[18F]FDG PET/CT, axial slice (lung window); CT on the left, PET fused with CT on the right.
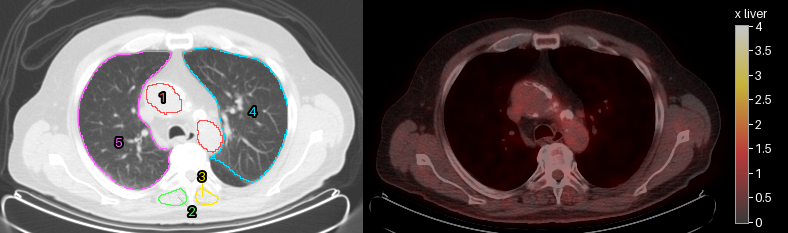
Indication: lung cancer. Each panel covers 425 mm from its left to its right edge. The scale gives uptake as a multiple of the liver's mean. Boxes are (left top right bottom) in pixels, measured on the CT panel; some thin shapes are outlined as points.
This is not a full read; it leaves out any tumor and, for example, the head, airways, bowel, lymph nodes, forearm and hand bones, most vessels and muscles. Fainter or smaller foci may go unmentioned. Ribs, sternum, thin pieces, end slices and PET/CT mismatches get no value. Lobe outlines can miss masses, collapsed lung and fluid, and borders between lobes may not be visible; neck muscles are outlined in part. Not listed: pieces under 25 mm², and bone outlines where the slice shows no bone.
Chest.
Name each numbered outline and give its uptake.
1: aorta, about 0.6 x liver
2: right paraspinal muscles, about 0.4 x liver
3: left paraspinal muscles, about 0.6 x liver
4: upper lobe of the left lung, about 0.2 x liver
5: upper lobe of the right lung, about 0.2 x liver
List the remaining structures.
Lower lobe of the left lung: (210 159 250 187)
Left scapula: outline 316,131 321,132 321,139 308,147 299,165 279,183 279,190 268,195 268,190 297,165 304,154 311,134
Right scapula: outline 51,154 59,155 70,174 75,178 94,187 102,195 118,201 116,203 102,202 101,195 93,188 72,178 62,165 51,164
Sternum: (167 34 192 49)
Vertebrae (parts of two levels): (177 144 204 164) and (164 164 216 192) and (185 185 195 202)
Right ribs: (76 63 96 96) and outline 81,154 84,154 95,169 112,184 133,194 143,195 127,198 111,191 96,179 and (165 162 175 178)
Left ribs: (237 47 249 54) and (267 60 284 80) and (288 100 295 131) and (205 163 213 178)